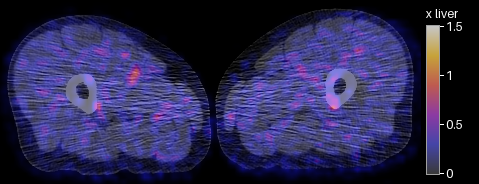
PET/CT with FDG, transverse slice; fused image.
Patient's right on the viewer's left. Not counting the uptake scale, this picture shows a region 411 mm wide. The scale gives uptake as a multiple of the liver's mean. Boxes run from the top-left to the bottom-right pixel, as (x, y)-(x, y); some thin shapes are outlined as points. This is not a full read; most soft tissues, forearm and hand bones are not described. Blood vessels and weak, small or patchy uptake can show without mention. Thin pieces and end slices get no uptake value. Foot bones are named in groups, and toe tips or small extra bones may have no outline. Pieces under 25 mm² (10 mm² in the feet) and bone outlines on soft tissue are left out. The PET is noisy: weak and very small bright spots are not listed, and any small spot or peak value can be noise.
The slice passes through the thighs.
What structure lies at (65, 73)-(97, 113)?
Right femur, mean uptake 0.1 times the liver's.
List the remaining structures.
Left femur: (325, 68)-(356, 108); mean uptake 0.2 times the liver's